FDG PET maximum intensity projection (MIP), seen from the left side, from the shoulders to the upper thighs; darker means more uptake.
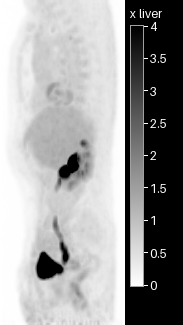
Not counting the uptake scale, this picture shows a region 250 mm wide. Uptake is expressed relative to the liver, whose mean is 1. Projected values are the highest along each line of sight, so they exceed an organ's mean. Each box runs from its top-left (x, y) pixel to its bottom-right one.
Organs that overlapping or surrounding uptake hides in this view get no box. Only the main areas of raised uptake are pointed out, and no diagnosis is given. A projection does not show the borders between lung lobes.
From top to bottom:
- Heart: (28, 72) to (75, 118); up to 1.7 x liver
- Liver: (17, 100) to (93, 178); around 1.1 on the scale as projected
- Bladder: (34, 249) to (68, 280); peak above the display maximum of 4 x liver
- Kidney region: (55, 137) to (94, 193); peak above the display maximum of 4 x liver
Further areas of uptake project over the abdomen or pelvis at (59, 239) to (70, 265) and (52, 219) to (58, 233); highest among them: peak above the display maximum of 4 x liver.